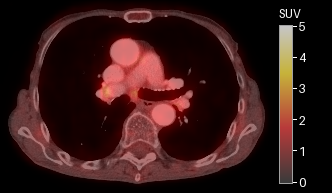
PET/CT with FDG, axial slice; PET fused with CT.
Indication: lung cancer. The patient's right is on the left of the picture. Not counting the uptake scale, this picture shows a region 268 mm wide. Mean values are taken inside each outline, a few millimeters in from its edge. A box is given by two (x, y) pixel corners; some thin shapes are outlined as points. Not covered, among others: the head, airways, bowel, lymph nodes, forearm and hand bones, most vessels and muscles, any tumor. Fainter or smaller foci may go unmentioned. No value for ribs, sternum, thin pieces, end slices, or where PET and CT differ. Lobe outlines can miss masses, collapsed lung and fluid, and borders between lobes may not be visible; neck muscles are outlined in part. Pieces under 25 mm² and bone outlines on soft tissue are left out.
The slice passes through the chest.
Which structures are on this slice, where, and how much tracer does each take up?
Structures:
- Left lower lobe: (158, 101)-(237, 160); SUVmean about 0.4
- Right lower lobe: (52, 104)-(134, 160); SUVmean about 0.4
- Left upper lobe: (135, 17)-(237, 103); SUVmean about 0.3
- Right upper lobe: (38, 16)-(139, 135); SUVmean about 0.3
- Aorta: (111, 39)-(139, 66) and (152, 104)-(174, 126); SUVmean about 1.5
- Pulmonary artery: (106, 51)-(170, 95) and (178, 96)-(190, 107); SUVmean about 1.6
- Left deep back muscles: (144, 164)-(171, 177); SUVmean about 0.7
- Right deep back muscles: (111, 162)-(133, 178); SUVmean about 0.7
- Left scapula: (217, 124)-(255, 161)
- Right scapula: (18, 126)-(62, 163)
- Sternum: (124, 11)-(151, 22)
- Vertebrae (parts of two levels): (124, 113)-(156, 146) and (120, 154)-(154, 169) and (108, 159)-(117, 166) and (135, 173)-(139, 181); SUVmean about 1.0
- Right ribs: (40, 33)-(56, 64) and (34, 90)-(37, 110) and (41, 122)-(48, 141) and (58, 151)-(71, 164) and (83, 159)-(99, 169)
- Left ribs: (220, 39)-(233, 60) and (237, 74)-(244, 87) and (238, 99)-(244, 112) and (226, 122)-(234, 141) and (195, 153)-(216, 166)